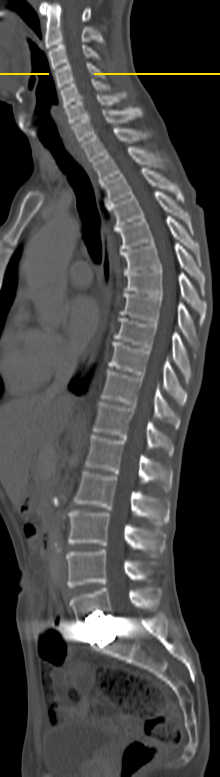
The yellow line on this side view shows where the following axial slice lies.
The line crosses the C4 vertebral body.
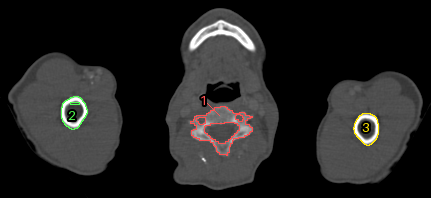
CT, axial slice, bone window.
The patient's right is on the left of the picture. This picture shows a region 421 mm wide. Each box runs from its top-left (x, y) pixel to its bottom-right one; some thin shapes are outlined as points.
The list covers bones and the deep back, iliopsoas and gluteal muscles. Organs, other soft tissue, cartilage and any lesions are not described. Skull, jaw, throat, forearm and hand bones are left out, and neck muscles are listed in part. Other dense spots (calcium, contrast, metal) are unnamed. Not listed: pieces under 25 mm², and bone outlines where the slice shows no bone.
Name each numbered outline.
1: C4
2: right humerus
3: left humerus